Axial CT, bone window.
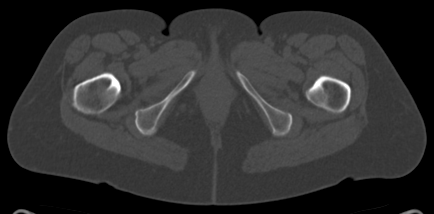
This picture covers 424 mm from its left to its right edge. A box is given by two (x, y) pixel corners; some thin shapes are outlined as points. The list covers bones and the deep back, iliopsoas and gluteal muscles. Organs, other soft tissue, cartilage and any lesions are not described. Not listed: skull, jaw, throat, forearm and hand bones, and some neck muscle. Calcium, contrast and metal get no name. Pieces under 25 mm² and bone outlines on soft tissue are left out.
Pelvis.
Structures:
- Left inferior pubic (ischiopubic) ramus and ischium: outline (236, 71) (247, 78) (268, 104) (291, 114) (292, 122) (286, 134) (273, 134) (267, 117) (245, 91)
- Right inferior pubic (ischiopubic) ramus and ischium: outline (190, 71) (195, 71) (194, 77) (164, 107) (154, 133) (142, 134) (135, 123) (135, 112) (163, 100)
- Left femur: (306, 74)-(351, 113)
- Right femur: (72, 72)-(121, 114)
- Left gluteus maximus: (247, 118)-(361, 173)
- Right gluteus maximus: outline (70, 114) (135, 137) (157, 138) (175, 144) (184, 152) (184, 162) (172, 168) (96, 145) (71, 130) (67, 123)
- Right iliopsoas: (110, 63)-(121, 74)